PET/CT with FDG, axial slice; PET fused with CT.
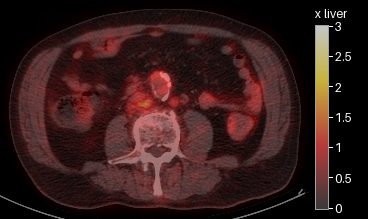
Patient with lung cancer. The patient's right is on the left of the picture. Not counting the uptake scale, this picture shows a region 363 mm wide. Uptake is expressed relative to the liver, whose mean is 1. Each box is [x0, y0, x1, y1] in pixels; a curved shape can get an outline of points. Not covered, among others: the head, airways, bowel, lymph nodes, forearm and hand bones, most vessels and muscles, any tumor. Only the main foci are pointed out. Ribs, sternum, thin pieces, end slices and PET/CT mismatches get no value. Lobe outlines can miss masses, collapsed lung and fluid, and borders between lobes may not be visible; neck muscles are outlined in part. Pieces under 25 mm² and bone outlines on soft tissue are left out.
Abdominal level.
[{"structure": "aorta", "location": "[150, 72, 170, 98]", "uptake": "mean uptake 0.9 times the liver's"}, {"structure": "inferior vena cava", "location": "[130, 92, 145, 101]"}, {"structure": "left deep back muscles", "location": "[163, 164, 216, 198]", "uptake": "mean uptake 0.3 times the liver's"}, {"structure": "right deep back muscles", "location": "[95, 166, 152, 198]", "uptake": "mean uptake 0.3 times the liver's"}, {"structure": "left psoas", "location": "[184, 112, 210, 155]", "uptake": "mean uptake 0.3 times the liver's"}, {"structure": "right psoas", "location": "[105, 117, 128, 155]", "uptake": "mean uptake 0.3 times the liver's"}, {"structure": "vertebra", "location": "outline 171,112 179,132 176,146 183,156 174,155 169,161 163,161 159,165 160,194 156,194 153,187 156,170 151,161 113,164 109,161 123,157 135,148 133,129 138,119 152,113", "uptake": "mean uptake 0.5 times the liver's"}]